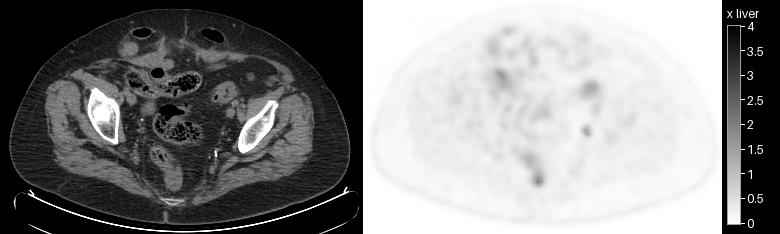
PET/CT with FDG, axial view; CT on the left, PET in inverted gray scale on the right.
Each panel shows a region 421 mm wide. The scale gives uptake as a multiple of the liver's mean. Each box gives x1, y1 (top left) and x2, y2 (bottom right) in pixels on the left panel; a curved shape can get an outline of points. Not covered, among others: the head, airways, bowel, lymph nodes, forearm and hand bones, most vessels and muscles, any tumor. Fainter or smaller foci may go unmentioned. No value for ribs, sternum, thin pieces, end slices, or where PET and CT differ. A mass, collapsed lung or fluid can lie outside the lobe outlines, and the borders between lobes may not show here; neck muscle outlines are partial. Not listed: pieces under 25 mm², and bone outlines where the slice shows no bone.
Pelvic level.
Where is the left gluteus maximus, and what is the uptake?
Outline 294,159 297,161 297,168 288,176 250,182 220,197 207,201 197,200 207,188 241,168 262,162; mean uptake 0.2 times the liver's.
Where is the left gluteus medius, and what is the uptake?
At x1=252 y1=103 x2=310 y2=159; mean uptake 0.3 times the liver's.
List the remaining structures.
Right external iliac vein: x1=126 y1=93 x2=135 y2=105
Right gluteus maximus: outline 58,143 82,149 96,158 123,167 148,189 150,196 141,196 104,179 67,169 57,160; mean uptake 0.3 times the liver's
Right ilium and acetabulum: x1=88 y1=88 x2=118 y2=143; mean uptake 0.4 times the liver's
Left iliopsoas: x1=236 y1=89 x2=279 y2=121; mean uptake 0.3 times the liver's
Right external iliac artery: x1=123 y1=88 x2=129 y2=95
Left gluteus minimus: outline 290,100 297,101 298,104 285,127 257,149 258,143 276,124 283,104; mean uptake 0.2 times the liver's
Left external iliac vein: x1=226 y1=107 x2=234 y2=117
Right gluteus medius: x1=46 y1=92 x2=78 y2=144; mean uptake 0.3 times the liver's
Left external iliac artery: x1=231 y1=100 x2=237 y2=106
Coccyx or lowest sacrum: x1=162 y1=198 x2=181 y2=204
Left ilium: x1=238 y1=101 x2=277 y2=152; mean uptake 0.4 times the liver's
Right gluteus minimus: outline 71,88 76,90 80,108 97,137 86,134 71,114 67,105 67,95; mean uptake 0.3 times the liver's
Right iliopsoas: x1=81 y1=75 x2=121 y2=102; mean uptake 0.4 times the liver's